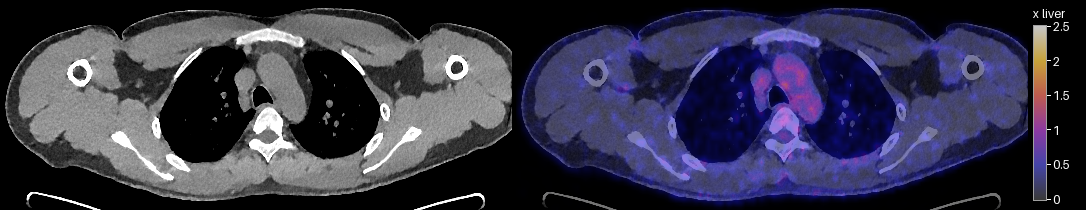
18F-FDG PET/CT, transverse slice; CT on the left, PET fused with CT on the right.
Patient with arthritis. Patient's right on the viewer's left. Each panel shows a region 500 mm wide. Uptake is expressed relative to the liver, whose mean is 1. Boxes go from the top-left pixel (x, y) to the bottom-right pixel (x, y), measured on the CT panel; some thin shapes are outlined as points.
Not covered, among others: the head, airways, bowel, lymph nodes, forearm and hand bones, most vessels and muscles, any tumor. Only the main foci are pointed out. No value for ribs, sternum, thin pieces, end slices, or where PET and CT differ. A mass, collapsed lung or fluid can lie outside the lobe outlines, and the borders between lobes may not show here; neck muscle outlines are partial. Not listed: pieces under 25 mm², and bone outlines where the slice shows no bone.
Chest.
Left lower lobe at (292, 129) to (346, 158). Left upper lobe, (292, 50) to (380, 154), mean uptake 0.3 times the liver's. Right upper lobe, (159, 46) to (254, 162), mean uptake 0.3 times the liver's. Aorta, (258, 53) to (306, 122), mean uptake 0.8 times the liver's. The left deep back muscles are at (272, 151) to (303, 178), mean uptake 0.3 times the liver's. Right deep back muscles, (231, 151) to (263, 178), mean uptake 0.3 times the liver's. Left humerus, (445, 55) to (469, 79), mean uptake 0.1 times the liver's. Right humerus (67, 58) to (91, 86): mean uptake 0.2 times the liver's. Left scapula: outline (411, 127) (420, 129) (420, 134) (410, 142) (402, 143) (394, 149) (380, 166) (365, 171) (368, 167) (380, 163) (401, 142) (405, 133). The right scapula is at outline (116, 132) (125, 133) (131, 145) (141, 156) (159, 172) (169, 173) (171, 178) (163, 178) (156, 174) (132, 149) (124, 148) (116, 143) (112, 138) (113, 133). Sternum at (238, 28) to (301, 44). The vertebra is at (253, 109) to (283, 134) and (249, 139) to (287, 162), mean uptake 0.7 times the liver's. The right ribs are at (175, 48) to (200, 77) and (152, 118) to (159, 137) and (166, 155) to (188, 170). Left ribs: (341, 50) to (364, 73) and (380, 104) to (388, 120) and (365, 133) to (382, 155).